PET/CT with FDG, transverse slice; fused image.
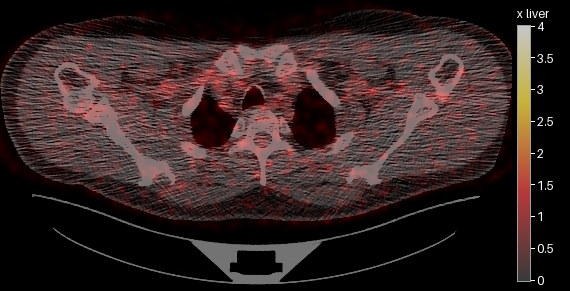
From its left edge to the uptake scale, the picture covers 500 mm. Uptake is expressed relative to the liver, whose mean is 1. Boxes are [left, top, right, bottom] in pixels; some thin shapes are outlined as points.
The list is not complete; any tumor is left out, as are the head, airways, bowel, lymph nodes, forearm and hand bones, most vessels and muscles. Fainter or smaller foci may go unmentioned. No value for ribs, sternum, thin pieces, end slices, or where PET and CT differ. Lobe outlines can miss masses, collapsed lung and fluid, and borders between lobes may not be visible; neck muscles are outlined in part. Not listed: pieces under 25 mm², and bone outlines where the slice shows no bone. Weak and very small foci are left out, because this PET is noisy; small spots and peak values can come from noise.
Level of the thoracic inlet.
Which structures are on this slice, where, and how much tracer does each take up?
[{"structure": "left upper lobe", "location": "[293, 92, 332, 146]", "uptake": "mean uptake 0.2 times the liver's"}, {"structure": "right upper lobe", "location": "[193, 99, 231, 144]", "uptake": "mean uptake 0.2 times the liver's"}, {"structure": "left deep back muscles", "location": "[269, 153, 300, 184]", "uptake": "mean uptake 0.3 times the liver's"}, {"structure": "right deep back muscles", "location": "[223, 153, 257, 183]", "uptake": "mean uptake 0.3 times the liver's"}, {"structure": "left clavicle", "location": "[275, 52, 299, 76]", "uptake": "mean uptake 0.5 times the liver's"}, {"structure": "right clavicle", "location": "[212, 51, 242, 74]", "uptake": "mean uptake 0.5 times the liver's"}, {"structure": "left humerus", "location": "[428, 54, 463, 101]", "uptake": "mean uptake 0.3 times the liver's"}, {"structure": "right humerus", "location": "[54, 62, 99, 113]", "uptake": "mean uptake 0.3 times the liver's"}, {"structure": "left scapula", "location": "outline 416,93 423,93 436,103 435,114 420,121 408,138 389,155 377,182 368,183 359,177 349,181 347,177 354,166 374,161 398,138", "uptake": "mean uptake 0.3 times the liver's"}, {"structure": "right scapula", "location": "outline 101,95 121,117 120,122 137,150 147,158 168,163 173,181 160,176 148,185 138,182 137,168 131,156 109,137 102,124 91,123 84,117", "uptake": "mean uptake 0.4 times the liver's"}, {"structure": "sternum", "location": "[236, 45, 286, 62]"}, {"structure": "vertebra", "location": "outline 269,113 277,119 279,138 293,150 275,149 268,154 263,165 265,184 261,184 257,154 250,149 231,153 229,150 246,136 252,116 256,117 255,120 267,119 264,116"}, {"structure": "right ribs", "location": "[183, 87, 202, 115] and [231, 120, 243, 137] and [181, 144, 205, 156]"}, {"structure": "left ribs", "location": "outline 308,70 316,71 320,83 331,90 339,99 339,103 334,106 315,89 308,78 and [282, 121, 289, 132] and [328, 133, 353, 152]"}]